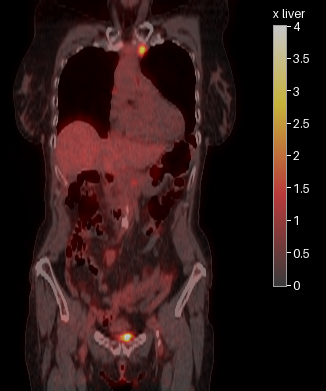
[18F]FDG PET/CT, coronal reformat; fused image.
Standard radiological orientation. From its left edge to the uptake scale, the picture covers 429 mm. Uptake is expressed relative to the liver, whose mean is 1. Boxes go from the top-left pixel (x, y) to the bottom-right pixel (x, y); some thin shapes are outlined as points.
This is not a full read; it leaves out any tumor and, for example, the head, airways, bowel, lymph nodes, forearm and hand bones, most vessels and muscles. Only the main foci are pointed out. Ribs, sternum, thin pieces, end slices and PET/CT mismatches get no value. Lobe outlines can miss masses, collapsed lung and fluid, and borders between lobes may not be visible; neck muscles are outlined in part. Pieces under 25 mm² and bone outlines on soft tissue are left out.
The plane lies in the front part of the trunk.
Bladder: (116, 332) to (130, 340). Gallbladder at (67, 175) to (75, 180). Liver (55, 122) to (165, 177): here 0.9 times the whole liver's mean. Lower lobe of the left lung at (185, 135) to (195, 146). Lower lobe of the right lung: (57, 119) to (66, 130). Middle lobe of the right lung (58, 81) to (110, 127): about 0.2 x liver. Upper lobe of the left lung, (141, 41) to (195, 134), about 0.1 x liver. Upper lobe of the right lung (59, 47) to (115, 87): about 0.2 x liver. The pancreas is at (111, 169) to (141, 190), about 0.7 x liver. The stomach with its contents is at (138, 141) to (190, 196), about 0.4 x liver. Heart muscle at (152, 103) to (184, 137). Right atrium (109, 91) to (129, 121): about 0.6 x liver. Left ventricle, (161, 109) to (180, 134), about 0.5 x liver. The right ventricle is at (121, 91) to (165, 140), about 0.6 x liver. Aorta, (114, 56) to (137, 99) and (121, 200) to (129, 230), about 0.7 x liver. The left femoral artery is at (157, 332) to (162, 349). The left external iliac or femoral artery is at (152, 316) to (156, 327). The right common iliac artery is at (117, 231) to (123, 240). Right external iliac or femoral artery: (87, 310) to (91, 318). Left external iliac or femoral vein at (147, 319) to (157, 346). The right external iliac or femoral vein is at (87, 319) to (93, 327). The pulmonary artery is at (138, 78) to (154, 93), about 0.7 x liver. Right gluteus medius (36, 285) to (46, 327): about 0.3 x liver. Left gluteus minimus at (189, 288) to (198, 309). Right gluteus minimus (45, 278) to (55, 324): about 0.3 x liver. Left iliopsoas muscle, (158, 282) to (186, 349), about 0.3 x liver. Right iliopsoas muscle (61, 291) to (85, 352): about 0.4 x liver. The left iliac bone is at outline (196, 263) (200, 263) (203, 266) (205, 274) (201, 274) (197, 278) (188, 299) (185, 300) (180, 315) (175, 315) (177, 303) (189, 284), about 0.4 x liver. The left pubis is at (122, 335) to (145, 356), about 0.6 x liver. Right iliac bone, outline (42, 256) (47, 256) (53, 277) (65, 300) (69, 316) (67, 321) (61, 318) (59, 303) (50, 282) (47, 281) (43, 274) (37, 274) (36, 266), about 0.3 x liver. The right pubis is at (94, 332) to (120, 356), about 0.5 x liver. Left clavicle, (135, 22) to (151, 43), about 0.3 x liver. Right clavicle at (107, 28) to (118, 43). Sternum at (111, 41) to (122, 49). The right ribs are at (77, 47) to (80, 52) and (62, 59) to (66, 65) and (55, 78) to (58, 87) and (53, 97) to (57, 105) and (53, 116) to (57, 124) and (51, 135) to (55, 149) and (55, 166) to (61, 177). Left ribs at (155, 34) to (162, 43) and (174, 41) to (179, 46) and (190, 53) to (194, 58) and (195, 72) to (198, 80) and (195, 91) to (198, 102) and (196, 109) to (200, 121) and (196, 131) to (200, 143) and (190, 166) to (195, 180).
Focal uptake in the chest, left of the midline, next to the left clavicle and the upper lobe of the left lung, at (138, 44) to (145, 55): up to 3.0 x liver.